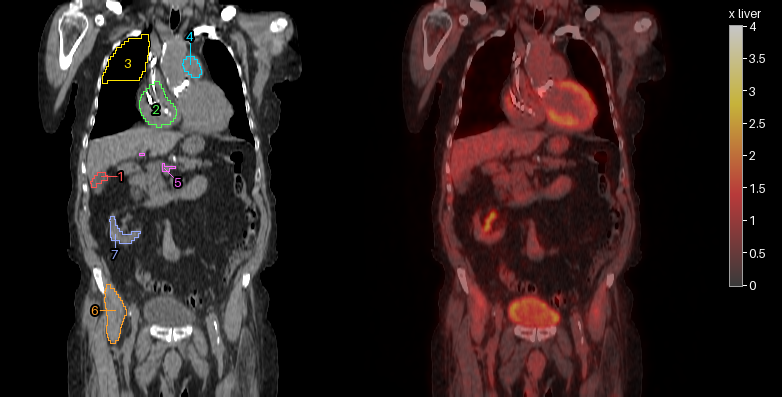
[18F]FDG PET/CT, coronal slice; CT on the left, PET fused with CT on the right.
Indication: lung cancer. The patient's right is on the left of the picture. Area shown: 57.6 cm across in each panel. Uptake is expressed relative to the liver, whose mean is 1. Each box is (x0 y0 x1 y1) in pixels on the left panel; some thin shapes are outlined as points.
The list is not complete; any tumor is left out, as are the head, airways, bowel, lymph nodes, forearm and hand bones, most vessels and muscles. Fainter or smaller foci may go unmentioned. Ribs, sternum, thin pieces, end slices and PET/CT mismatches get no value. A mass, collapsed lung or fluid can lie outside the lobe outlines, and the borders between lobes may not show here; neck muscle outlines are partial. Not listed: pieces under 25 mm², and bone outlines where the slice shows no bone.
The plane lies in the middle of the trunk.
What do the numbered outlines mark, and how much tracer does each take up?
1: gallbladder, about 0.8 x liver
2: right atrium, about 0.9 x liver
3: upper lobe of the right lung, about 0.2 x liver
4: pulmonary artery, about 0.7 x liver
5: portal or splenic vein
6: right iliopsoas muscle, about 1.1 x liver
7: right kidney, about 0.9 x liver
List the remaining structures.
Bladder: (144 297 193 327); up to 2.4 x liver
Liver: (86 128 182 180); mean uptake on this slice 1.0 times the whole liver's mean
Lower lobe of the right lung: (111 122 131 133)
Middle lobe of the right lung: (90 81 139 137); about 0.3 x liver
Upper lobe of the left lung: outline 206,41 219,41 231,56 232,62 237,69 252,143 246,137 236,137 236,134 232,133 230,122 235,115 236,109 226,96 226,91 220,87 220,84 214,80 211,74 209,63 206,62 206,56 203,55 203,47; about 0.2 x liver
Pancreas: (140 163 164 196) and (178 156 209 171); about 0.7 x liver
Stomach with its contents: (182 134 204 155); about 1.0 x liver
Left lobe of the thyroid: (183 9 191 15)
Right lobe of the thyroid: (162 0 166 2)
Heart muscle: outline 191,81 212,81 220,91 223,91 224,96 232,106 232,115 229,119 229,124 224,130 220,130 219,133 198,133 197,130 190,130 189,127 184,127 179,112 179,103 185,109 188,118 199,128 218,128 227,115 225,103 222,102 215,90 211,90 210,87 199,87 198,90 193,90; about 1.3 x liver
Left ventricle: (179 84 226 127); about 1.1 x liver
Aorta: (161 41 185 87); about 0.8 x liver
Left external iliac or femoral artery: (211 313 221 346)
Right external iliac or femoral artery: (127 303 134 318)
Left external iliac or femoral vein: (206 316 216 343)
Right external iliac or femoral vein: (131 309 138 337)
Left iliopsoas muscle: (225 281 241 340); about 0.9 x liver
Left pubis: (173 325 191 340); about 0.8 x liver
Left iliac bone: (243 275 249 287)
Right pubis: (150 325 170 340); about 0.8 x liver
Right iliac bone: (94 269 103 290)
Left clavicle: (222 6 235 21)
Right clavicle: (107 3 120 15)
Left humerus: (271 19 285 33)
Right humerus: (59 9 88 71); about 0.4 x liver
Right scapula: (70 0 82 12) and (93 16 103 24); about 0.5 x liver
Right ribs: (128 31 139 37) and (113 44 118 49) and (103 56 107 68) and (97 78 100 90) and (95 97 97 108) and (91 116 93 124) and (83 138 87 146) and (82 163 84 174) and (83 184 85 190)
Left ribs: (209 34 219 40) and (228 47 232 55) and (237 66 240 74) and (242 84 246 93) and (245 103 249 112) and (249 119 252 127) and (255 138 258 149) and (255 169 259 177)
Increased uptake in or close to the bladder lies at (146 303 154 315), (177 303 180 308) and (188 313 193 321); highest among them: up to 2.4 x liver. Increased uptake in or close to the right kidney lies at (121 213 131 230); up to 2.4 x liver.